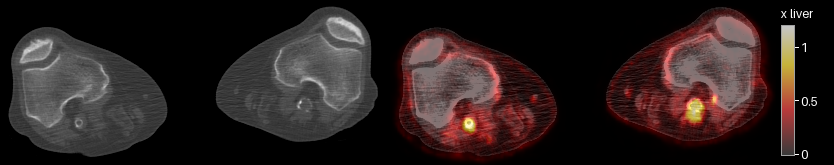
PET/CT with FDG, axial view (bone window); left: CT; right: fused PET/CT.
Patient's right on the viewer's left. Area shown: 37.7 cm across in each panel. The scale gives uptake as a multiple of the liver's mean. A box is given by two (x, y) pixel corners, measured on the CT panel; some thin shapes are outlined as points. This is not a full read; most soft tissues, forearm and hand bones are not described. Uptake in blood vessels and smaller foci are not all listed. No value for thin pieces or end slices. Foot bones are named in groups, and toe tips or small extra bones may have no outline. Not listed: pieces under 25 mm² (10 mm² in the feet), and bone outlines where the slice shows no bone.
At or near the knees.
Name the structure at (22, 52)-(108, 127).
Right femur, mean uptake 0.1 times the liver's.
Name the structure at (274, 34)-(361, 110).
Left femur, mean uptake 0.1 times the liver's.
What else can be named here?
Left patella: (325, 17)-(364, 45); mean uptake 0.1 times the liver's
Right patella: (19, 38)-(53, 64); mean uptake 0.1 times the liver's